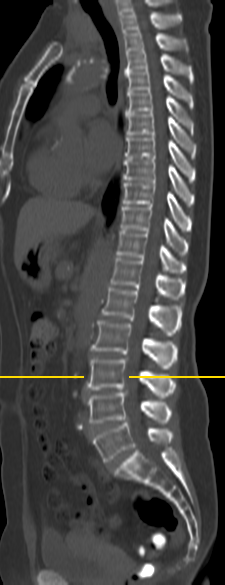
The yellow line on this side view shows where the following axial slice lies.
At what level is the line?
The line crosses the L3 vertebral body.
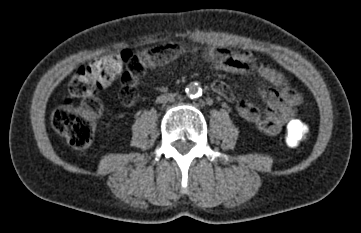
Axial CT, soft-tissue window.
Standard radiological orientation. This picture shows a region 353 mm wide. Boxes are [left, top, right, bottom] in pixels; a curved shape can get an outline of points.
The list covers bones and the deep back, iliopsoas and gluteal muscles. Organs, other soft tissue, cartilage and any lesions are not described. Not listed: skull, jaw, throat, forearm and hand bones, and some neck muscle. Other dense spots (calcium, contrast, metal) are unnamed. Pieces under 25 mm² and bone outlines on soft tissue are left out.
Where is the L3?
At [157, 105, 220, 186].
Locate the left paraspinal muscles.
At [190, 161, 256, 204].
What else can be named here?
Right psoas muscle: [132, 111, 157, 146]
Right paraspinal muscles: [112, 161, 179, 204]
Left psoas muscle: [210, 110, 236, 147]